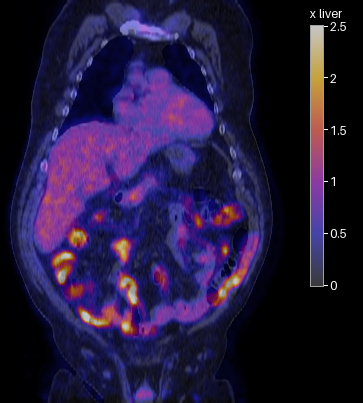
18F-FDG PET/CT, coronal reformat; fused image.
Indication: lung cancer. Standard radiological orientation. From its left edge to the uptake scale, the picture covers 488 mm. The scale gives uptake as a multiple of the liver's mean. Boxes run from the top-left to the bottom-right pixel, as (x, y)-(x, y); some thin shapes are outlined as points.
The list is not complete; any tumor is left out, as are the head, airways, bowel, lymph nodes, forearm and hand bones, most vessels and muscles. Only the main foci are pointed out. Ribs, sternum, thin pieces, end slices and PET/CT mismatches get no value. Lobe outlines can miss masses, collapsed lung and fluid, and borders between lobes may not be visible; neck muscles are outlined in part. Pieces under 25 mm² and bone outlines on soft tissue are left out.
The plane lies in the middle of the trunk.
Gallbladder (73, 187)-(94, 202): mean uptake 0.8 times the liver's. The liver is at (34, 122)-(168, 252), here 1.0 times the whole liver's mean. Right lower lobe at outline (68, 116) (69, 119) (88, 119) (88, 121) (77, 121) (76, 124) (70, 124) (69, 127) (65, 127) (64, 130) (59, 133) (62, 125) (65, 124) (65, 119) (67, 119) and (95, 116)-(98, 118). Right middle lobe (69, 81)-(120, 118): mean uptake 0.2 times the liver's. Left upper lobe outline (165, 47) (184, 47) (187, 50) (192, 61) (200, 69) (213, 108) (201, 96) (198, 96) (195, 90) (191, 90) (190, 86) (186, 86) (171, 71) (164, 55): mean uptake 0.2 times the liver's. The right upper lobe is at (82, 37)-(132, 83), mean uptake 0.2 times the liver's. The stomach is at (165, 144)-(194, 174) and (121, 178)-(155, 205), mean uptake 0.5 times the liver's. Myocardium, (161, 91)-(212, 140), mean uptake 1.0 times the liver's. Right atrium (111, 87)-(135, 127): mean uptake 0.7 times the liver's. Left ventricle (175, 103)-(207, 136): mean uptake 0.9 times the liver's. The right ventricle is at (131, 78)-(178, 140), mean uptake 0.8 times the liver's. Aorta at (128, 62)-(141, 83). Portal and splenic vein at (108, 156)-(113, 161). Pulmonary artery at (147, 69)-(167, 80). Sternum at (133, 22)-(168, 40). The right ribs are at (101, 41)-(107, 46) and (87, 56)-(91, 65) and (77, 72)-(81, 80) and (71, 91)-(75, 99) and (63, 106)-(67, 115) and (52, 128)-(57, 140) and (40, 159)-(46, 171). The left ribs are at (188, 47)-(193, 58) and (201, 66)-(205, 74) and (207, 84)-(212, 93) and (214, 103)-(217, 111) and (219, 125)-(223, 133) and (230, 147)-(234, 158) and (235, 172)-(240, 177).
There is also increased uptake at (121, 278)-(136, 302), (219, 275)-(238, 296), (81, 312)-(105, 324), (54, 253)-(72, 265) and (58, 269)-(66, 283) (highest among them: peak above 2.5 times the liver's mean, the top of the scale), outside the named organs. Uptake is also increased at (72, 231)-(83, 243) (peak uptake 2.4 times the liver's mean).